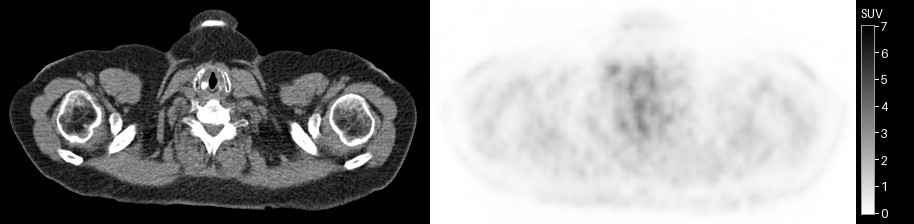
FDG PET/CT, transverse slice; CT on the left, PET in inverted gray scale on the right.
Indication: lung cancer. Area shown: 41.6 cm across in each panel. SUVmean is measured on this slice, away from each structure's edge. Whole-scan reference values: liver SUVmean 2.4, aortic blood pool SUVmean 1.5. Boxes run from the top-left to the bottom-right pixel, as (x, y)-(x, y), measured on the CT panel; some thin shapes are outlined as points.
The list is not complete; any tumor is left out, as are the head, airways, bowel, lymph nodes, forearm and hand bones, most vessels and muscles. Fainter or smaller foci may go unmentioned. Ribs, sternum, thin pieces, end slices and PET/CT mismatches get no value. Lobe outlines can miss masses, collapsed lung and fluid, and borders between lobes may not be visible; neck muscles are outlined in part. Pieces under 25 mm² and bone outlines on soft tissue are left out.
The slice passes through the lower neck.
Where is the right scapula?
At (59, 150)-(81, 164) and (109, 116)-(120, 139).
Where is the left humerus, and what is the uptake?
At (329, 94)-(374, 145); SUVmean about 0.8.
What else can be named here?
Cervical vertebrae (parts of two levels): (191, 101)-(230, 120) and outline (226, 113) (229, 124) (245, 119) (247, 125) (237, 126) (234, 134) (223, 138) (214, 152) (208, 152) (203, 139) (183, 121) (191, 118) (199, 122) (213, 138) (225, 126) (224, 121) (218, 123) (217, 119) and (197, 113)-(208, 121); SUVmean about 2.6
Right clavicle: (107, 125)-(135, 152); SUVmean about 1.3
Left scapula: (309, 118)-(324, 145) and (345, 153)-(369, 169)
Right deep back muscles (part): (177, 136)-(204, 169); SUVmean about 1.1
Left clavicle: (291, 123)-(318, 154); SUVmean about 1.3
Right humerus: (56, 90)-(101, 142); SUVmean about 0.7
Left deep back muscles (part): (217, 142)-(244, 172); SUVmean about 1.1